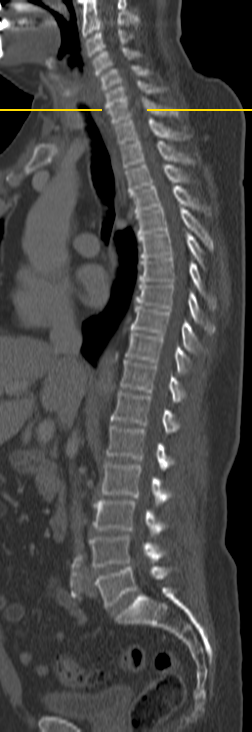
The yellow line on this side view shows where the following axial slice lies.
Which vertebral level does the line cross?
The line runs through the body of C7.
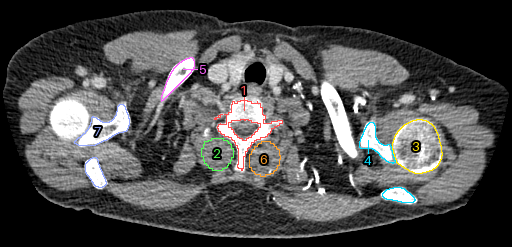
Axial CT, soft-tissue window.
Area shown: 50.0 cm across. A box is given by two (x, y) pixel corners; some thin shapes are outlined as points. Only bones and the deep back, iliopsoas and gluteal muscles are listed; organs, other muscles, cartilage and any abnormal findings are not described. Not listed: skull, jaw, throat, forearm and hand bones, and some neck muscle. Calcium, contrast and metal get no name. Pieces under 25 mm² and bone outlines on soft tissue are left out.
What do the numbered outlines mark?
1: C7 vertebra
2: right deep back muscles (part)
3: left humerus
4: left scapula
5: right clavicle
6: left deep back muscles (part)
7: right scapula
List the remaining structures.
Left clavicle: outline (323, 82) (332, 86) (340, 100) (358, 150) (355, 157) (349, 155) (338, 141) (320, 91)
Right humerus: (50, 98)-(91, 141)